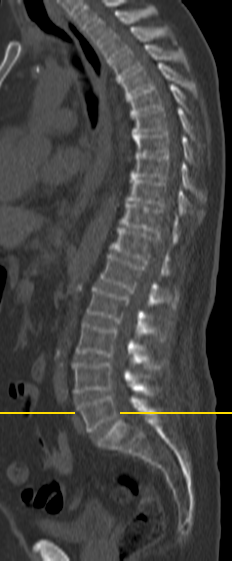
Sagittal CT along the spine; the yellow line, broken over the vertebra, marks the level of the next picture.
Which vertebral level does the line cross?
The line runs through the body of L5.
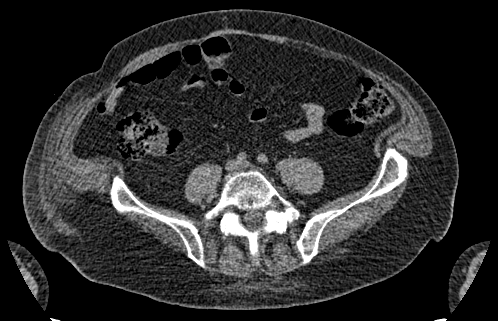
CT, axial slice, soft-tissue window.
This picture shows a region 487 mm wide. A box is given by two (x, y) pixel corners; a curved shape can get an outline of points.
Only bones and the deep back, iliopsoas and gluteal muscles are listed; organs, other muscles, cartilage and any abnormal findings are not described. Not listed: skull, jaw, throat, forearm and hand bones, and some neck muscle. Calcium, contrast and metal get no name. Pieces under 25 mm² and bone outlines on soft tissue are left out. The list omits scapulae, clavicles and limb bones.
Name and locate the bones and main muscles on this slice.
| Structure | Location |
|---|---|
| L5 vertebra | (206, 172)-(277, 218) and (225, 218)-(245, 235) and (248, 233)-(256, 252) and (268, 221)-(280, 232) |
| left hip bone | outline (387, 147) (393, 147) (405, 158) (406, 177) (386, 194) (355, 204) (328, 221) (320, 231) (316, 254) (308, 263) (303, 263) (297, 242) (306, 224) (315, 216) (347, 207) (370, 192) (380, 177) |
| right hip bone | outline (116, 176) (122, 179) (133, 197) (152, 212) (193, 225) (201, 242) (204, 266) (189, 257) (185, 242) (173, 227) (156, 218) (133, 211) (119, 211) (114, 207) (109, 192) |
| sacrum | (271, 208)-(299, 224) |
| left deep back muscles | (265, 237)-(296, 273) |
| right deep back muscles | (207, 233)-(250, 276) |
| left gluteus medius | outline (394, 188) (400, 190) (397, 202) (381, 218) (335, 246) (322, 244) (322, 236) (333, 220) |
| right gluteus medius | outline (128, 214) (149, 217) (169, 226) (178, 234) (183, 246) (174, 249) (152, 233) (131, 224) (125, 218) |
| left psoas | (277, 159)-(321, 192) |
| left iliacus | outline (378, 168) (377, 176) (372, 184) (363, 192) (354, 195) (343, 204) (319, 209) (319, 206) (324, 203) (360, 191) |
| right psoas | (185, 165)-(220, 201) |
| right iliacus | (162, 210)-(180, 215) |